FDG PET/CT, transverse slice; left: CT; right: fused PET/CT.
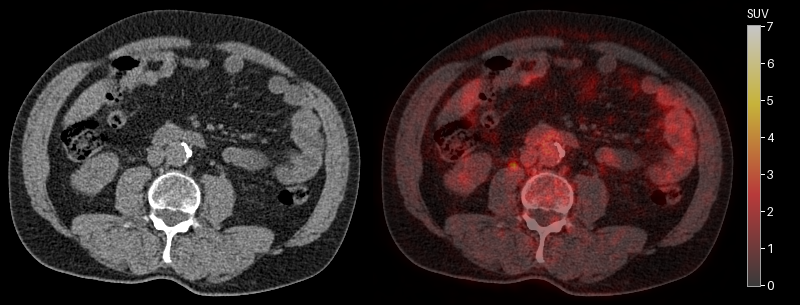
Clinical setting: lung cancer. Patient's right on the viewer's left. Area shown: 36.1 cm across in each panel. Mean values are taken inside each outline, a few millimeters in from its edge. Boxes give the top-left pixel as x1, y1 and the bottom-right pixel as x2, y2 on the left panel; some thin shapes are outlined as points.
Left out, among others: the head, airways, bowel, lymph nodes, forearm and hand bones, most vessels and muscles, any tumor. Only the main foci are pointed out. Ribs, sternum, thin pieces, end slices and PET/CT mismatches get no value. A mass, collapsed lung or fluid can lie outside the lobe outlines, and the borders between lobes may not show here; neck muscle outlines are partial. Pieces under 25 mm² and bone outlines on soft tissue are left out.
The slice passes through the abdomen.
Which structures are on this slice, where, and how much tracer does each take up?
[{"structure": "right kidney", "location": "x1=72 y1=153 x2=117 y2=192"}, {"structure": "liver", "location": "x1=64 y1=80 x2=110 y2=125"}, {"structure": "aorta", "location": "x1=166 y1=141 x2=191 y2=165", "uptake": "SUVmean about 2.2"}, {"structure": "inferior vena cava", "location": "x1=148 y1=147 x2=165 y2=166", "uptake": "SUVmean about 1.8"}, {"structure": "left deep back muscles", "location": "x1=174 y1=234 x2=248 y2=279", "uptake": "SUVmean about 0.6"}, {"structure": "right deep back muscles", "location": "x1=87 y1=229 x2=162 y2=271", "uptake": "SUVmean about 0.6"}, {"structure": "left psoas", "location": "x1=203 y1=177 x2=233 y2=223", "uptake": "SUVmean about 0.6"}, {"structure": "right psoas", "location": "x1=115 y1=167 x2=148 y2=212", "uptake": "SUVmean about 0.8"}, {"structure": "vertebra", "location": "x1=148 y1=172 x2=199 y2=212 and outline 151,215 168,227 189,220 197,223 197,225 191,223 185,231 177,231 171,237 168,250 170,262 166,262 163,257 168,243 166,232 155,228", "uptake": "SUVmean about 1.7"}]